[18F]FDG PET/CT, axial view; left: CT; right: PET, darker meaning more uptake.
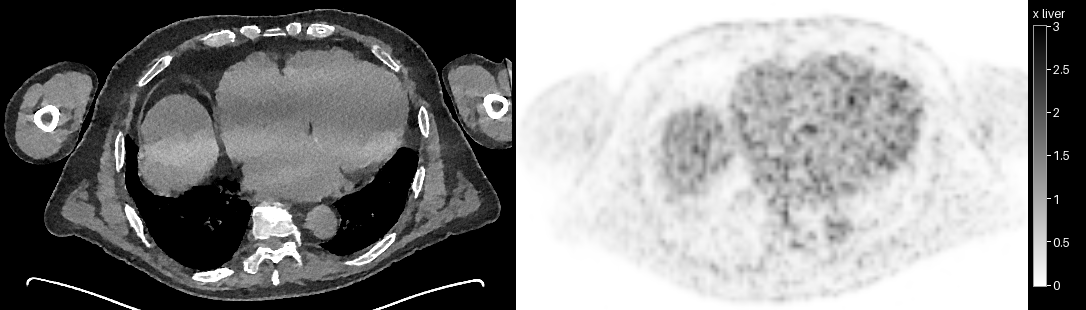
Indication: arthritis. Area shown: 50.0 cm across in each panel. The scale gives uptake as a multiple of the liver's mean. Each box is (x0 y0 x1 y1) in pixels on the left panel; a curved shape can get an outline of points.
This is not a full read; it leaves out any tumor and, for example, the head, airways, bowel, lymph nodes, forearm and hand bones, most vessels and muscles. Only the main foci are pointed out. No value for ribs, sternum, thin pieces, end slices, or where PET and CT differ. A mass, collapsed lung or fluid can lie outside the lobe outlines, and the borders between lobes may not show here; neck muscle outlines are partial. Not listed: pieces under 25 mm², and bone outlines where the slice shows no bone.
Level of the lung bases and upper abdomen.
Liver (138 93 218 197): here 0.9 times the whole liver's mean. Lower lobe of the left lung, (322 147 418 255), about 0.2 x liver. Lower lobe of the right lung (124 140 251 269): about 0.3 x liver. Heart muscle outline 375,70 393,74 404,88 408,101 407,124 399,143 384,161 367,172 348,176 341,172 341,168 382,144 397,121 400,101 392,85 380,78 361,84 320,122 313,135 309,132 308,116 343,82: about 1.2 x liver. Left atrium, (249 139 334 195), about 1.0 x liver. The right atrium is at (220 59 302 158), about 0.9 x liver. The left ventricle is at (312 79 399 169), about 1.0 x liver. Right ventricle (281 50 376 116): about 0.9 x liver. The aorta is at (307 204 337 238), about 0.9 x liver. Left paraspinal muscles, (281 261 333 281), about 0.2 x liver. Right paraspinal muscles, (231 264 271 286), about 0.3 x liver. Left humerus (484 93 509 117): about 0.2 x liver. Right humerus (34 104 59 131): about 0.3 x liver. Sternum: (264 28 285 35). Vertebrae (parts of two levels) (254 205 296 240) and (244 245 302 272) and (272 270 279 284): about 0.6 x liver. Right ribs: (137 57 170 86) and (115 133 123 172) and (126 207 151 247) and (194 267 234 281). Left ribs: (374 47 399 70) and (418 108 428 136) and (412 168 424 198) and (295 230 301 243) and outline 391,234 393,234 391,243 367,263 345,263 360,258.